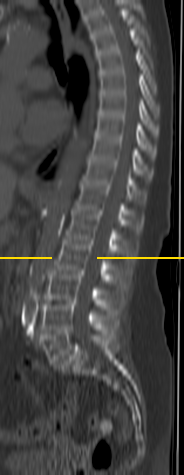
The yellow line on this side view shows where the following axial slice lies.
The line runs through the body of L2.
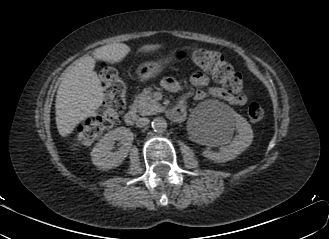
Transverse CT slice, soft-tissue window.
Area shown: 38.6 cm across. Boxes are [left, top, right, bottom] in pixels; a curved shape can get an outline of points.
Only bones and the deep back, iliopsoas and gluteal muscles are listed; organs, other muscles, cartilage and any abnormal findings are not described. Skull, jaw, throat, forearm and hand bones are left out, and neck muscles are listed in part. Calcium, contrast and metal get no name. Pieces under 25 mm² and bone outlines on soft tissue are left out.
The part of L1 is at [160, 196, 167, 204] and [168, 177, 175, 183]. The L2 vertebra is at outline 153,138 168,140 175,154 176,165 181,170 196,174 183,172 182,182 179,184 169,174 171,167 160,162 151,169 154,176 150,188 141,179 127,183 145,173 143,150 145,144. The left rib 11 is at [269, 142, 273, 148]. Left paraspinal muscles: [170, 177, 219, 207]. Right paraspinal muscles: [107, 185, 159, 208]. Left psoas muscle at [180, 144, 196, 167]. The right psoas muscle is at [129, 147, 140, 173].